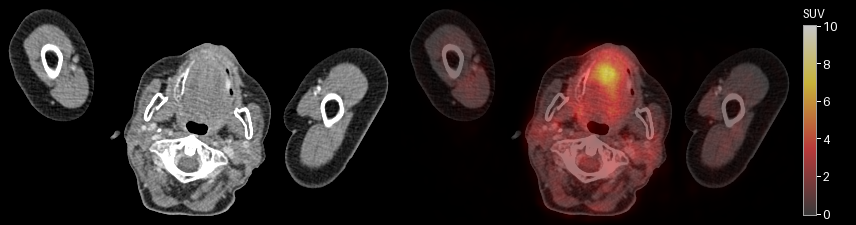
18F-FDG PET/CT, axial slice; CT on the left, PET fused with CT on the right.
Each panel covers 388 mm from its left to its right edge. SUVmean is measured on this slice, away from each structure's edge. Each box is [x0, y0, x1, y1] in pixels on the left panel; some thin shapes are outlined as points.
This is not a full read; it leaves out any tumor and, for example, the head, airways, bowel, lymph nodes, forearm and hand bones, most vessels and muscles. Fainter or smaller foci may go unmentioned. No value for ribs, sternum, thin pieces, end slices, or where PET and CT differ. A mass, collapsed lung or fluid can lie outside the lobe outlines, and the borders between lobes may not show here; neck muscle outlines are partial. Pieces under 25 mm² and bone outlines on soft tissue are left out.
Level of the upper cervical spine.
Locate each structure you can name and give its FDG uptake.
On this slice:
- Left humerus: [321, 93, 343, 127]; SUVmean 0.6
- Right humerus: [41, 43, 62, 78]; SUVmean 0.6
- Cervical vertebrae (parts of two levels): outline 189,136 220,151 226,162 215,165 199,178 183,182 167,169 163,157 150,148 160,140 and [186, 143, 195, 155]; SUVmean 1.8
An area of increased uptake lies at the level of the upper neck, over 4 cm in front of the spine, covering [184, 53, 224, 115]; peak SUV 7.4 in this picture. Focal uptake at the level of the upper neck, near the midline, in front of the spine, at [174, 105, 181, 117]: peak SUV 4.1 in this picture.